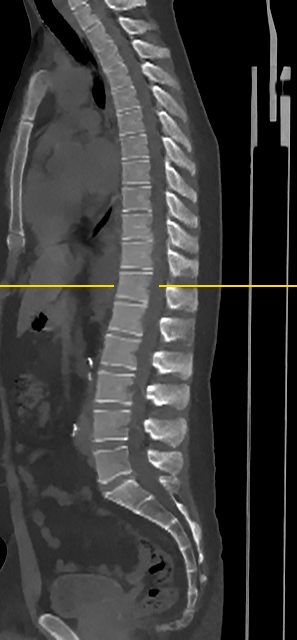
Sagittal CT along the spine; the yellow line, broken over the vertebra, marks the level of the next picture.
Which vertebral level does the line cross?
The slice is at T12.
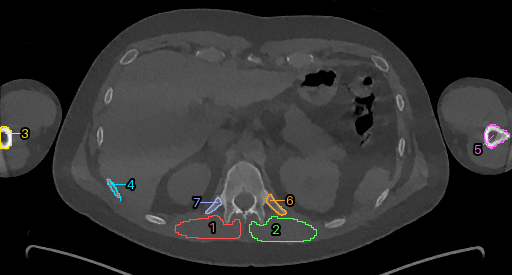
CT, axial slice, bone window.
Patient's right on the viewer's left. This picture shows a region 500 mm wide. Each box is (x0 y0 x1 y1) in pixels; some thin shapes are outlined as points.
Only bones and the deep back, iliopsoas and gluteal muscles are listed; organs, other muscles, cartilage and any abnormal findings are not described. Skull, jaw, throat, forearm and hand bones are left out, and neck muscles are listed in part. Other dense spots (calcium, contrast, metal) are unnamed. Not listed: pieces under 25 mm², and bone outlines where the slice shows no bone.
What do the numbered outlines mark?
1: right paraspinal muscles
2: left paraspinal muscles
3: right humerus
4: right rib 10
5: left humerus
6: left rib 12
7: right rib 12
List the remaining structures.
T12: (222 161 264 223)
Left rib 7: (372 56 388 71)
Left rib 8: (397 95 404 111)
Left rib 9: (398 139 404 155)
Left rib 10: (374 190 388 206)
Left rib 11: (324 219 344 228)
Right rib 7: (120 48 136 64)
Right rib 8: (104 88 111 103)
Right rib 9: (97 127 102 146)
Right rib 11: (146 215 165 224)